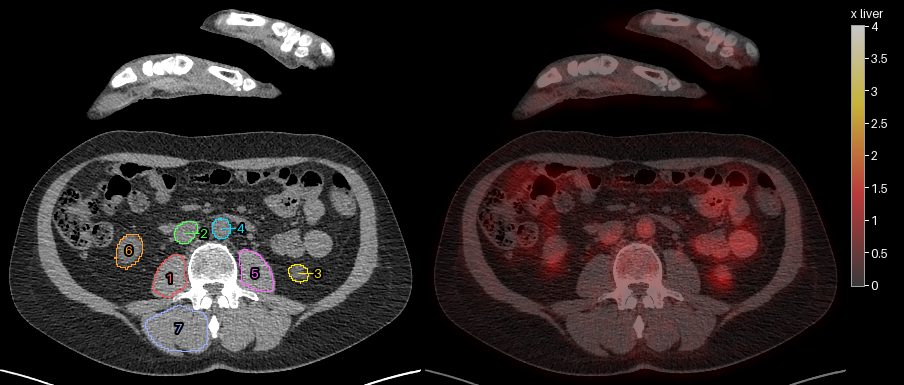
FDG PET/CT, axial slice; left: CT; right: fused PET/CT.
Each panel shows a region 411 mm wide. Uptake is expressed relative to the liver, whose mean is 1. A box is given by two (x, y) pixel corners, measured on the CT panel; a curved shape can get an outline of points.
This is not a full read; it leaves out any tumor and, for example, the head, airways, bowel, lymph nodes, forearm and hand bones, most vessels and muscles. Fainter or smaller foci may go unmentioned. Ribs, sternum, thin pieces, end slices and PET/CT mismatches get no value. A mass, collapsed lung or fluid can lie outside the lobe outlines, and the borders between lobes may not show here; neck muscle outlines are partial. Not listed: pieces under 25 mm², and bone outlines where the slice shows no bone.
The slice passes through the abdomen.
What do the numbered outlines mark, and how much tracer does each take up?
1: right psoas, mean uptake 0.2 times the liver's
2: inferior vena cava, mean uptake 0.7 times the liver's
3: left kidney
4: aorta, mean uptake 1.0 times the liver's
5: left psoas, mean uptake 0.3 times the liver's
6: right kidney
7: right deep back muscles, mean uptake 0.2 times the liver's
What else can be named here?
Left deep back muscles: (222, 302)-(286, 347); mean uptake 0.3 times the liver's
Vertebrae (parts of two levels): (173, 243)-(256, 308) and (219, 295)-(227, 307) and (201, 297)-(210, 307) and (208, 317)-(218, 331); mean uptake 0.6 times the liver's